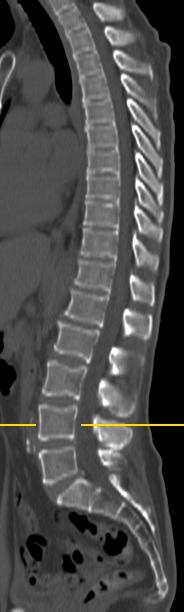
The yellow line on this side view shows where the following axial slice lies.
Level: L4.
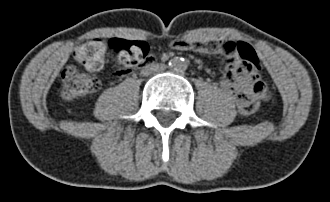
Axial CT, soft-tissue window.
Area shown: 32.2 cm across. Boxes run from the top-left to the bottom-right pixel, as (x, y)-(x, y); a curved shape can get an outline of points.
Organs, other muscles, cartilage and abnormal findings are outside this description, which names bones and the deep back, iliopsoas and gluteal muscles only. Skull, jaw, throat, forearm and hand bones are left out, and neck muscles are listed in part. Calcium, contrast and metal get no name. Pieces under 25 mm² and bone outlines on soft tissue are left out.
L4 vertebra: outline (165, 73) (183, 77) (189, 82) (193, 93) (192, 112) (207, 123) (193, 125) (187, 122) (184, 127) (174, 127) (167, 136) (166, 161) (162, 158) (164, 140) (159, 129) (145, 125) (143, 118) (130, 118) (142, 107) (145, 83) (151, 77). The left deep back muscles are at (171, 131)-(235, 179). Right deep back muscles: (93, 128)-(159, 178). Left psoas: (196, 80)-(233, 124). Right psoas: (96, 79)-(139, 118).